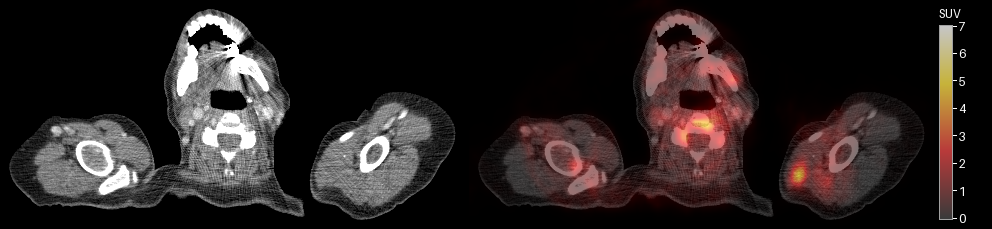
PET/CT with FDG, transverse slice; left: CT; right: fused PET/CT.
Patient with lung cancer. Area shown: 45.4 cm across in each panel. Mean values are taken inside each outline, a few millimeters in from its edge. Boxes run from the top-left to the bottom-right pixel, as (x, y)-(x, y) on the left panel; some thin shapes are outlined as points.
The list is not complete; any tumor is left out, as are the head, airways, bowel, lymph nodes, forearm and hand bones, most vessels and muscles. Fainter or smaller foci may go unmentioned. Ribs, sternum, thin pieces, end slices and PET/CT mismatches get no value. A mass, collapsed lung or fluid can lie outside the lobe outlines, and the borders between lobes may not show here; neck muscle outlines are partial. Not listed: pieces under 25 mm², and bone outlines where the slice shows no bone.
Level of the middle cervical spine.
[{"structure": "left deep back muscles (part)", "location": "(235, 156)-(251, 173)", "uptake": "SUVmean 1.2"}, {"structure": "right deep back muscles (part)", "location": "(200, 162)-(214, 172)"}, {"structure": "right clavicle", "location": "(132, 172)-(136, 181)"}, {"structure": "left humerus", "location": "(359, 136)-(389, 173)"}, {"structure": "right humerus", "location": "(76, 140)-(114, 177)", "uptake": "SUVmean 1.0"}, {"structure": "right scapula", "location": "(100, 166)-(129, 194)", "uptake": "SUVmean 0.9"}, {"structure": "cervical vertebrae (parts of three levels)", "location": "(219, 113)-(240, 123) and outline (218, 124) (227, 129) (235, 129) (242, 124) (243, 131) (247, 133) (254, 130) (254, 144) (249, 148) (241, 148) (239, 145) (243, 140) (243, 135) (237, 132) (218, 131) (216, 129) and (203, 127)-(217, 146) and (223, 152)-(232, 160)"}]